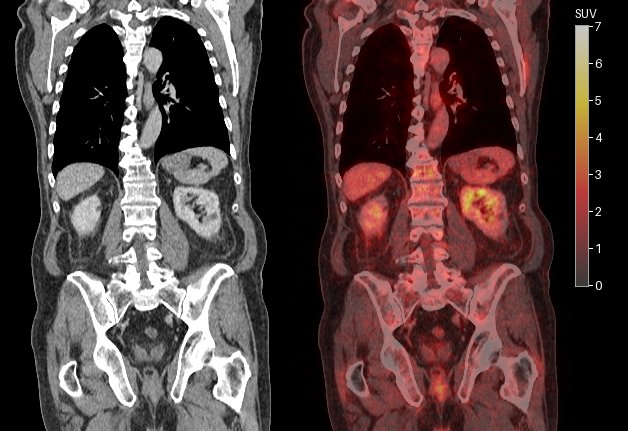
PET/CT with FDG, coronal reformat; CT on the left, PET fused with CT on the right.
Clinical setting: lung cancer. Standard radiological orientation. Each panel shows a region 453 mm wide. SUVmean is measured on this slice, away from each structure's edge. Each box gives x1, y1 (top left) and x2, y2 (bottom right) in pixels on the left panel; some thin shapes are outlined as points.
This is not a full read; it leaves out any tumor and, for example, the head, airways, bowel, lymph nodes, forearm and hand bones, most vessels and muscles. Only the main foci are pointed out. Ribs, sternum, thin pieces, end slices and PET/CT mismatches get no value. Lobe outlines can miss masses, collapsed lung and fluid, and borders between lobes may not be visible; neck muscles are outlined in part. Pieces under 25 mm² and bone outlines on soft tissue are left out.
The plane lies in the back part of the trunk.
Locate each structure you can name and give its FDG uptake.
| Structure | Location | Uptake |
|---|---|---|
| left kidney | x1=173 y1=187 x2=220 y2=237 | SUVmean 2.9 |
| right kidney | x1=71 y1=195 x2=100 y2=233 | SUVmean 2.6 |
| liver | x1=57 y1=163 x2=103 y2=200 | SUVmean 2.5 |
| left lower lobe | x1=152 y1=62 x2=228 y2=162 | SUVmean 0.4 |
| right lower lobe | x1=52 y1=64 x2=125 y2=175 | SUVmean 0.5 |
| left upper lobe | x1=151 y1=17 x2=212 y2=78 | SUVmean 0.4 |
| right upper lobe | x1=69 y1=24 x2=122 y2=70 | SUVmean 0.5 |
| spleen | x1=174 y1=146 x2=227 y2=185 | SUVmean 2.2 |
| stomach | x1=162 y1=154 x2=189 y2=171 | SUVmean 1.7 |
| aorta | x1=140 y1=103 x2=162 y2=147 and x1=143 y1=49 x2=162 y2=74 | SUVmean 1.8 |
| portal and splenic vein | x1=201 y1=165 x2=206 y2=170 | - |
| pulmonary artery | x1=170 y1=84 x2=173 y2=91 | - |
| left deep back muscles | x1=138 y1=0 x2=153 y2=6 | - |
| right deep back muscles | x1=109 y1=0 x2=127 y2=12 | SUVmean 1.4 |
| right gluteus maximus | x1=70 y1=424 x2=74 y2=430 and x1=51 y1=337 x2=54 y2=344 | - |
| left gluteus medius | x1=217 y1=277 x2=247 y2=346 | SUVmean 0.9 |
| right gluteus medius | x1=52 y1=281 x2=84 y2=364 | SUVmean 0.8 |
| left gluteus minimus | outline 210,307 214,307 216,311 219,333 228,349 222,349 212,336 210,320 207,316 | SUVmean 0.9 |
| right gluteus minimus | x1=80 y1=343 x2=92 y2=359 and x1=87 y1=322 x2=90 y2=331 | - |
| left psoas | x1=159 y1=201 x2=185 y2=265 | SUVmean 1.1 |
| left iliacus | x1=189 y1=274 x2=197 y2=280 | - |
| right psoas | x1=102 y1=197 x2=119 y2=256 | SUVmean 1.1 |
| left ilium, acetabulum and ischium | outline 217,262 222,262 229,266 233,273 221,279 206,309 206,327 213,341 213,348 207,349 201,354 200,357 203,364 200,368 190,373 180,400 175,402 170,392 177,376 179,350 189,329 188,324 181,318 183,300 187,293 187,287 189,285 197,287 196,283 | SUVmean 1.2 |
| right hip bone | outline 73,272 83,272 90,279 100,281 105,292 105,299 112,307 114,323 103,334 119,350 131,393 134,395 131,406 126,406 118,400 109,383 106,371 99,368 94,361 93,352 97,344 98,334 81,290 72,280 67,278 | SUVmean 1.2 |
| sacrum | x1=106 y1=277 x2=185 y2=321 | SUVmean 1.5 |
| left clavicle | x1=179 y1=0 x2=187 y2=3 | - |
| right clavicle | x1=61 y1=0 x2=87 y2=12 | SUVmean 1.1 |
| left femur | x1=197 y1=347 x2=249 y2=411 | SUVmean 0.9 |
| right femur | x1=59 y1=362 x2=81 y2=398 | SUVmean 0.5 |
| left humerus | x1=213 y1=0 x2=229 y2=5 | - |
| left scapula | outline 205,0 212,0 218,6 228,6 226,14 229,24 229,38 237,66 237,89 234,95 232,69 224,37 217,22 204,5 and x1=191 y1=0 x2=201 y2=6 | SUVmean 1.1 |
| right scapula | outline 71,6 76,9 73,20 57,31 53,39 49,69 50,91 48,91 48,66 52,42 51,17 55,15 59,19 65,19 70,14 | SUVmean 1.3 |
| vertebrae (parts of 17 levels) | x1=128 y1=0 x2=139 y2=10 and x1=136 y1=6 x2=156 y2=20 and x1=110 y1=9 x2=131 y2=23 and x1=123 y1=22 x2=145 y2=44 and x1=124 y1=45 x2=143 y2=57 and x1=123 y1=58 x2=139 y2=72 and x1=127 y1=71 x2=135 y2=78 and x1=127 y1=84 x2=131 y2=89 and x1=126 y1=97 x2=135 y2=111 and x1=122 y1=112 x2=135 y2=128 and x1=120 y1=129 x2=135 y2=145 and x1=120 y1=146 x2=145 y2=164 and x1=120 y1=161 x2=153 y2=181 and x1=121 y1=184 x2=159 y2=203 and x1=122 y1=206 x2=155 y2=224 and x1=142 y1=227 x2=154 y2=239 and x1=122 y1=229 x2=135 y2=241 and x1=109 y1=247 x2=135 y2=261 and x1=146 y1=247 x2=161 y2=258 and x1=146 y1=262 x2=172 y2=278 and outline 126,264 130,264 135,273 138,274 136,282 134,282 129,276 126,276 125,278 123,276 112,276 118,272 120,274 124,274 126,271 | SUVmean 2.2 |
| right ribs | x1=114 y1=26 x2=123 y2=33 and x1=74 y1=28 x2=84 y2=36 and x1=65 y1=47 x2=72 y2=55 and x1=59 y1=64 x2=66 y2=74 and x1=56 y1=82 x2=61 y2=93 and x1=52 y1=101 x2=58 y2=113 and x1=49 y1=122 x2=55 y2=134 and x1=48 y1=144 x2=53 y2=158 and x1=49 y1=174 x2=54 y2=186 and x1=54 y1=201 x2=58 y2=211 | - |
| left ribs | x1=154 y1=7 x2=188 y2=20 and x1=145 y1=26 x2=150 y2=31 and x1=197 y1=28 x2=205 y2=35 and x1=204 y1=41 x2=211 y2=50 and x1=210 y1=58 x2=216 y2=66 and x1=214 y1=75 x2=220 y2=85 and x1=219 y1=96 x2=225 y2=108 and x1=224 y1=118 x2=230 y2=130 and x1=229 y1=144 x2=235 y2=158 and x1=234 y1=172 x2=239 y2=183 and x1=232 y1=204 x2=237 y2=209 | - |
Increased uptake in or close to the left kidney lies at x1=178 y1=193 x2=185 y2=207, x1=190 y1=189 x2=198 y2=196 and x1=201 y1=201 x2=205 y2=205; brightest of these: peak SUV 5.6 in this picture.